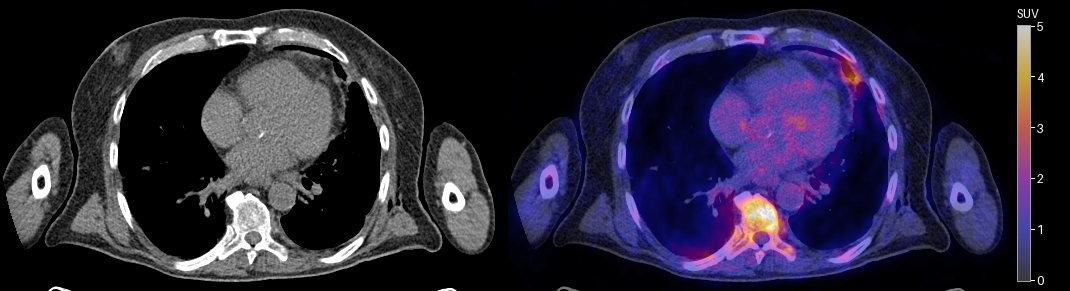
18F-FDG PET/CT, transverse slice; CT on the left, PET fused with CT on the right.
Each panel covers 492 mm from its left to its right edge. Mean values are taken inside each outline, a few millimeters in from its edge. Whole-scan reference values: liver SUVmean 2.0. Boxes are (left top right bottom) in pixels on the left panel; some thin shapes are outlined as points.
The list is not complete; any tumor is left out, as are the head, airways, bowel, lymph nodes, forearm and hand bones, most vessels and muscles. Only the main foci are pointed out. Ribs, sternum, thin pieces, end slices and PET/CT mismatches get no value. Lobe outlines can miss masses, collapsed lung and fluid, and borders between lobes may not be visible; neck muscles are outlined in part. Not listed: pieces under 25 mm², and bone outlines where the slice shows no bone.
The slice passes through the chest.
[{"structure": "left lower lobe", "location": "(281 186 365 248) and (303 175 314 186)", "uptake": "SUVmean 0.5, well below the liver"}, {"structure": "right lower lobe", "location": "(124 157 223 257)", "uptake": "SUVmean 0.9, below the liver"}, {"structure": "right middle lobe", "location": "(118 46 247 176)", "uptake": "SUVmean 0.4, well below the liver"}, {"structure": "left upper lobe", "location": "(306 83 379 214) and (334 63 344 76)", "uptake": "SUVmean 0.6, well below the liver"}, {"structure": "myocardium", "location": "outline 311,81 325,84 331,90 334,119 327,145 314,156 301,157 294,150 310,143 320,131 324,119 323,98 317,93 306,94 287,114 269,113 269,107 295,87", "uptake": "SUVmean 1.3, below the liver"}, {"structure": "left atrium", "location": "(228 135 291 179)", "uptake": "SUVmean 1.5, below the liver"}, {"structure": "right atrium", "location": "(200 89 243 146)", "uptake": "SUVmean 1.5, below the liver"}, {"structure": "left ventricle", "location": "(263 94 323 149)", "uptake": "SUVmean 1.7, similar to the liver"}, {"structure": "right ventricle", "location": "(235 60 311 109)", "uptake": "SUVmean 1.2, below the liver"}, {"structure": "aorta", "location": "(268 183 296 211)", "uptake": "SUVmean 1.4, below the liver"}, {"structure": "left deep back muscles", "location": "(257 254 302 271)", "uptake": "SUVmean 1.0"}, {"structure": "right deep back muscles", "location": "(215 252 247 271)", "uptake": "SUVmean 1.2"}, {"structure": "left humerus", "location": "(442 182 464 211)", "uptake": "SUVmean 1.0"}, {"structure": "right humerus", "location": "(32 165 50 198)", "uptake": "SUVmean 1.4"}, {"structure": "sternum", "location": "(222 31 257 44)"}, {"structure": "vertebrae (parts of two levels)", "location": "(220 192 287 260) and (248 251 256 262)", "uptake": "SUVmean 4.0"}, {"structure": "right ribs", "location": "(141 53 163 76) and (114 95 123 123) and (111 143 117 168) and (118 194 133 228) and outline 228,226 232,227 233,235 214,259 190,270 178,268 177,263 195,260 211,251 225,237"}, {"structure": "left ribs", "location": "(323 40 348 62) and (363 80 376 103) and (380 126 388 149) and (380 174 388 202) and (320 238 362 262)"}]
Focal uptake in the chest, left of the midline, next to the left upper lobe and a left rib, at (335 61 352 84): peak SUV 4.1 in this picture.